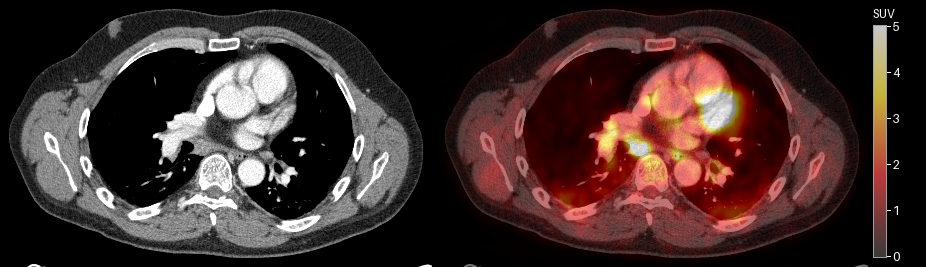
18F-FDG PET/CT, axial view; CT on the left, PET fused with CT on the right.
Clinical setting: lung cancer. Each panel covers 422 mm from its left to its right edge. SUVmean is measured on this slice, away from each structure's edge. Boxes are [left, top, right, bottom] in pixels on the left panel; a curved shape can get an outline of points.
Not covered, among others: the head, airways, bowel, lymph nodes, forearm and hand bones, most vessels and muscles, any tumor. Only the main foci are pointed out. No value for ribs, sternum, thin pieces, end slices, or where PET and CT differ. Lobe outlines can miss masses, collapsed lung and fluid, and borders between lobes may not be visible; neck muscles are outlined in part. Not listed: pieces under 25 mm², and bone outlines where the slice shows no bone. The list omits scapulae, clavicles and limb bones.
Chest.
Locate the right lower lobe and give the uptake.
At [97, 149, 199, 206]; SUVmean 1.2.
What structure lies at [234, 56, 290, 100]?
Junction of the right ventricular outflow tract and the main pulmonary artery, SUVmean 1.8.
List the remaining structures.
Right ribs: [120, 44, 157, 71] and [80, 109, 88, 137] and [80, 156, 91, 175] and [97, 187, 113, 206] and [129, 204, 159, 218]
Left ribs: [335, 73, 354, 111] and [354, 135, 364, 160] and [334, 178, 348, 200] and [277, 216, 319, 231]
Right atrium: [205, 73, 224, 98]
Left lower lobe: [246, 167, 333, 218]; SUVmean 1.2
Pulmonary artery: [177, 130, 190, 138]
Right deep back muscles: [161, 206, 208, 232]; SUVmean 0.8
Left upper lobe: [269, 44, 353, 181]; SUVmean 0.8
Vertebrae (parts of two levels): [198, 155, 231, 191] and [188, 195, 236, 208] and [178, 198, 185, 208] and [211, 213, 216, 223]; SUVmean 2.5
Left atrium: [229, 119, 265, 144]; SUVmean 2.0
Aorta: [217, 85, 254, 117] and [238, 159, 265, 186]; SUVmean 1.9
Right upper lobe: [106, 49, 233, 95] and [91, 149, 111, 163]; SUVmean 0.4
Left deep back muscles: [218, 210, 265, 238]; SUVmean 0.8
Right middle lobe: [88, 84, 191, 154]; SUVmean 0.6
Sternum: [209, 38, 239, 50]
A focus of increased uptake lies in the chest, near the midline, next to the spine and the right lower lobe, at [188, 138, 215, 159]; peak above SUV 5, the top of the scale. A focus of increased uptake lies in the chest, right of the midline, next to the right middle lobe and the pulmonary artery, at [164, 120, 179, 150]; peak SUV 4.2 in this picture.